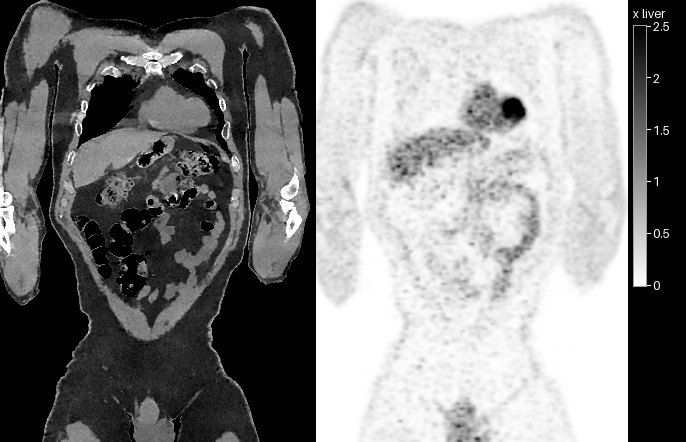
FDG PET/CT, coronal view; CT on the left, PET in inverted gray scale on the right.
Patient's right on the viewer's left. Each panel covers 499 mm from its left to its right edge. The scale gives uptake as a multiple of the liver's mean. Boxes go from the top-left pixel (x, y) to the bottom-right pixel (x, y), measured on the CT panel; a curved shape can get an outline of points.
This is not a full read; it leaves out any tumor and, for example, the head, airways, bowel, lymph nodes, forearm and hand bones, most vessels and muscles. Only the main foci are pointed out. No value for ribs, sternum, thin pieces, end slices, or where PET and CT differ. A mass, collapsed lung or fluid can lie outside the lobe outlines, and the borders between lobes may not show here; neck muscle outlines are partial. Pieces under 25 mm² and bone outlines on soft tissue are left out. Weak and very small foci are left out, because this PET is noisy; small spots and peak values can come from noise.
The plane lies in the front part of the trunk.
Liver, (73, 127) to (162, 186), mean uptake on this slice 1.1 times the whole liver's mean. Right middle lobe (79, 89) to (131, 143): mean uptake 0.2 times the liver's. The left upper lobe is at outline (179, 69) (188, 72) (201, 72) (204, 83) (214, 92) (223, 114) (220, 134) (228, 149) (217, 139) (216, 131) (220, 121) (215, 110) (202, 94) (197, 93) (174, 78) (174, 72), mean uptake 0.1 times the liver's. Right upper lobe at (91, 75) to (137, 90). Stomach (135, 136) to (174, 166): mean uptake 0.6 times the liver's. Myocardium, (183, 97) to (209, 126), peak above 2.5 times the liver's mean, the top of the scale. Left ventricle: (194, 107) to (204, 120). Right ventricle, (141, 85) to (194, 131), mean uptake 1.2 times the liver's. Left humerus (281, 172) to (298, 198): mean uptake 0.2 times the liver's. Right humerus (0, 187) to (11, 205): mean uptake 0.3 times the liver's. Sternum at (142, 50) to (162, 74). Right ribs: (121, 56) to (123, 59) and (102, 66) to (111, 70) and (86, 82) to (95, 90) and (80, 100) to (86, 111) and (75, 124) to (81, 134) and (68, 151) to (74, 164). The left ribs are at (196, 64) to (205, 71) and (206, 79) to (215, 86) and (219, 99) to (225, 110) and (221, 122) to (229, 138) and (232, 156) to (238, 168).